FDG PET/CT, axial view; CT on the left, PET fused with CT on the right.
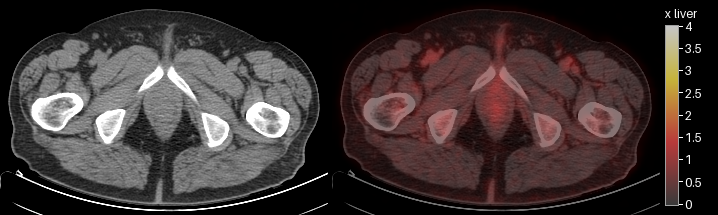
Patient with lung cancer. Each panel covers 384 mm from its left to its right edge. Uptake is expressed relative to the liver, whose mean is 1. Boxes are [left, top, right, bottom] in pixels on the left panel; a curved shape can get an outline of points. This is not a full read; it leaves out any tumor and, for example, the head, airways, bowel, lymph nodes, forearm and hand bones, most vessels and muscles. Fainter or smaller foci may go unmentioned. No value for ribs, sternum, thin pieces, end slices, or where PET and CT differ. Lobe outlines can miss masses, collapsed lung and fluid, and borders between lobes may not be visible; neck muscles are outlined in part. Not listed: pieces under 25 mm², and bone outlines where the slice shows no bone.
Pelvis.
The left gluteus maximus is at [176, 146, 281, 191], mean uptake 0.3 times the liver's. Right gluteus maximus, [38, 136, 146, 186], mean uptake 0.3 times the liver's. The left iliopsoas is at [249, 85, 261, 101]. Right iliopsoas: [67, 74, 80, 90]. Left ischium [201, 113, 228, 147]: mean uptake 0.6 times the liver's. The left pubic bone is at outline 171,66 188,86 194,100 189,99 182,93 169,78 167,70. The right ischium is at [96, 109, 124, 143], mean uptake 0.7 times the liver's. The right pubic bone is at [139, 66, 162, 91]. Left femur [246, 102, 289, 137]: mean uptake 0.5 times the liver's. Right femur [32, 92, 83, 130]: mean uptake 0.4 times the liver's.